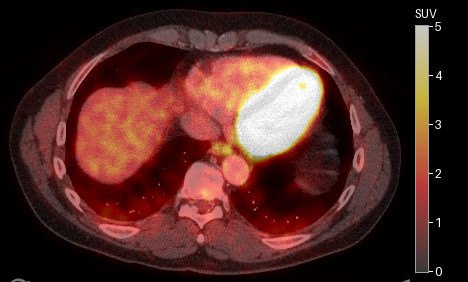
18F-FDG PET/CT, transverse slice; PET fused with CT.
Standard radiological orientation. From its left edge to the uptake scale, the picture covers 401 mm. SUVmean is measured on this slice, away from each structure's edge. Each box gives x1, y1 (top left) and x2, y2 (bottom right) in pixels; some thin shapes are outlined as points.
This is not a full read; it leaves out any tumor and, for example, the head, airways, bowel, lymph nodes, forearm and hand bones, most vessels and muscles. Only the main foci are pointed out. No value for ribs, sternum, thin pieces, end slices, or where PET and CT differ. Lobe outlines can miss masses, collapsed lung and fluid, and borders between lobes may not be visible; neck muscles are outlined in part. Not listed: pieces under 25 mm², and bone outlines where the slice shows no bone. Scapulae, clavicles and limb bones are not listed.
Lower chest and upper abdomen.
| Structure | Location | Uptake |
|---|---|---|
| liver | x1=75 y1=82 x2=178 y2=183 | SUVmean about 2.1 |
| left lower lobe | outline 329,120 349,122 352,133 351,164 337,199 314,223 294,232 269,233 258,229 242,215 230,194 248,184 256,163 281,155 289,176 302,194 315,197 328,193 338,183 342,164 339,139 | SUVmean about 0.8 |
| right lower lobe | outline 78,100 81,103 75,116 72,158 75,166 98,184 123,184 145,164 157,159 178,137 208,142 208,149 186,167 177,190 157,210 140,220 110,220 98,215 82,201 65,166 68,116 73,102 | SUVmean about 1.1 |
| right middle lobe | x1=73 y1=43 x2=181 y2=101 | SUVmean about 0.5 |
| left upper lobe | x1=321 y1=70 x2=349 y2=121 | - |
| myocardium | outline 298,67 315,71 323,84 323,99 317,116 311,126 288,146 277,150 253,149 245,143 236,127 238,108 270,79 | over SUV 5, where the scale ends |
| right atrium | x1=187 y1=73 x2=231 y2=124 | SUVmean about 1.9 |
| left ventricle | x1=247 y1=76 x2=315 y2=138 | over SUV 5, where the scale ends |
| right ventricle | x1=207 y1=56 x2=297 y2=110 | SUVmean about 2.3 |
| aorta | x1=222 y1=154 x2=248 y2=184 | SUVmean about 1.9 |
| inferior vena cava | x1=181 y1=111 x2=220 y2=139 | SUVmean about 1.4 |
| left deep back muscles | x1=207 y1=222 x2=258 y2=256 | SUVmean about 0.9 |
| right deep back muscles | x1=139 y1=219 x2=195 y2=250 | SUVmean about 0.9 |
| sternum | x1=202 y1=37 x2=222 y2=50 | - |
| vertebrae (parts of two levels) | x1=182 y1=167 x2=221 y2=199 and outline 181,208 194,211 196,214 221,211 221,216 205,221 201,227 191,216 179,215 and x1=198 y1=234 x2=203 y2=241 | - |
| right ribs | x1=68 y1=53 x2=104 y2=96 and x1=58 y1=122 x2=64 y2=144 and x1=55 y1=157 x2=64 y2=176 and x1=65 y1=188 x2=81 y2=210 and x1=176 y1=193 x2=181 y2=202 and x1=99 y1=224 x2=137 y2=238 | - |
| left ribs | x1=304 y1=48 x2=332 y2=73 and x1=350 y1=105 x2=358 y2=132 and x1=353 y1=148 x2=363 y2=170 and x1=338 y1=185 x2=354 y2=209 and x1=222 y1=196 x2=227 y2=208 and x1=262 y1=234 x2=309 y2=247 | - |